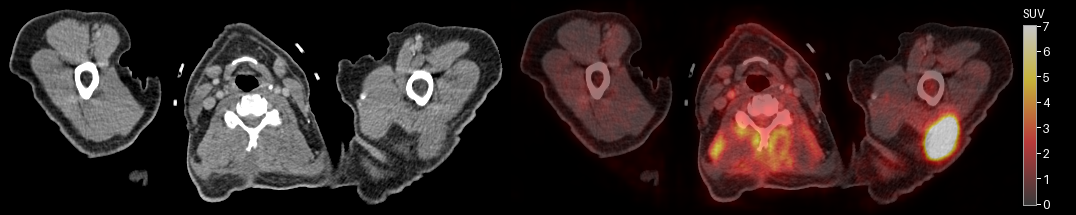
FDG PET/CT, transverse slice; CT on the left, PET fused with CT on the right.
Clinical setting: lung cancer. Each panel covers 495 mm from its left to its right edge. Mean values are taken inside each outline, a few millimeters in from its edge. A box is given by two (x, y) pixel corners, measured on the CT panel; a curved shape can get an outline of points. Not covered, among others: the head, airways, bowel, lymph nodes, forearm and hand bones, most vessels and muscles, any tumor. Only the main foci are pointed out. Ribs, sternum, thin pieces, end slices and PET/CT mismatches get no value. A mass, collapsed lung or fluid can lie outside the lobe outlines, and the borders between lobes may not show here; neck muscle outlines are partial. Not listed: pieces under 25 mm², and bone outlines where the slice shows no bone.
Middle of the neck.
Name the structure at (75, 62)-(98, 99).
Right humerus, mean SUV 0.9.
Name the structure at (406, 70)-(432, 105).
Left humerus, mean SUV 1.3.
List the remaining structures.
Cervical vertebrae (parts of two levels): (241, 95)-(260, 111) and (253, 100)-(266, 114) and (236, 105)-(246, 114) and outline (273, 109) (277, 111) (278, 124) (269, 122) (261, 127) (255, 134) (254, 147) (252, 145) (249, 150) (249, 132) (240, 124) (230, 127) (224, 117) (226, 112) (232, 112) (244, 126) (254, 129)
Left paraspinal muscles (part): (266, 149)-(278, 159)
A focus of increased uptake lies in the left arm or shoulder, at (411, 113)-(448, 160); peak above the display maximum of SUV 7. There is a focus of increased uptake in the middle of the neck, near the midline, next to the spine (SUV up to 5.4 here), at (241, 131)-(251, 156). A focus of increased uptake lies in the middle of the neck, far right of the midline, at (200, 138)-(212, 157); SUV up to 5.4 here. Focal uptake in the middle of the neck, left of the midline, next to the spine, at (256, 128)-(275, 155): SUV up to 4.9 here. A focus of increased uptake lies in the middle of the neck, right of the midline, next to the spine, at (225, 125)-(238, 136); SUV up to 4.7 here. There is a focus of increased uptake in the left paraspinal muscles (SUV up to 3.9 here), at (270, 151)-(274, 157). Uptake next to a vertebra can come from degenerative change or muscle, though infection, inflammation or a tumor can look alike.